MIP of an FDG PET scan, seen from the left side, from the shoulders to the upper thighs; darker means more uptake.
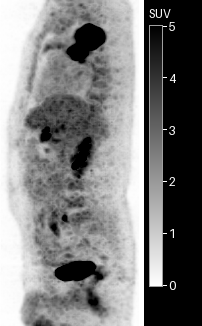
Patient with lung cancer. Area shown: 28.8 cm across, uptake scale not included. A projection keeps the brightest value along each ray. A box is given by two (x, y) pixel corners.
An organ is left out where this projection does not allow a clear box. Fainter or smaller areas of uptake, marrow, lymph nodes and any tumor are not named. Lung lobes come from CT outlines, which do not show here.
Visible uptake, head to foot:
Liver: (21, 93)-(105, 158); projected value about SUV 3.4
Urinary bladder: (51, 259)-(103, 281); peak above SUV 5, the top of the scale
Kidney region: (66, 134)-(97, 185); peak above SUV 5, the top of the scale
An area of increased uptake lies at the level of the chest, covering (65, 23)-(106, 63); peak above SUV 5, the top of the scale.
Further increased uptake at (87, 287)-(98, 309) and (49, 221)-(57, 234) (highest among them: peak above SUV 5, the top of the scale) lies outside the named organs, though on this projection it may overlap them. There is also increased uptake at (61, 214)-(68, 222) on this projection (peak above SUV 5, the top of the scale).